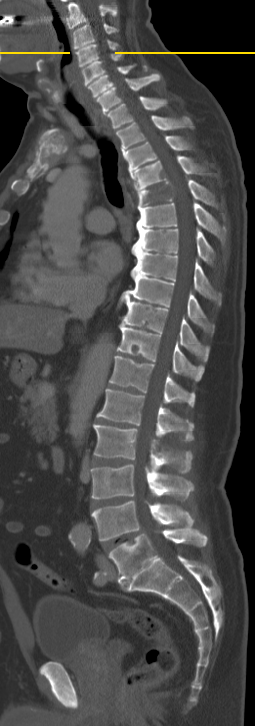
Sagittal CT along the spine; the yellow line, broken over the vertebra, marks the level of the next picture.
The line crosses the C4 vertebral body.
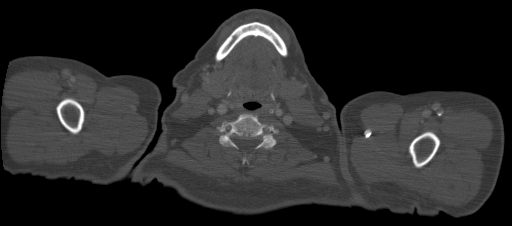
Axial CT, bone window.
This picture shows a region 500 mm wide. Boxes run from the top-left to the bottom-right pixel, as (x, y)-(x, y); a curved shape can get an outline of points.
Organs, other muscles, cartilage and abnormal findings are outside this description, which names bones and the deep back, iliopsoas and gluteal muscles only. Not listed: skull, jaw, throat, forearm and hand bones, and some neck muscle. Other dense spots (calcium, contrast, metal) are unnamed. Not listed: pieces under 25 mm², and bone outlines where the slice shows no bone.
| Structure | Location |
|---|---|
| C4 | (216, 114)-(266, 136) and (256, 139)-(275, 148) and (219, 135)-(235, 147) and (269, 125)-(278, 133) |
| left humerus | (408, 131)-(440, 168) |
| right humerus | (56, 97)-(84, 134) |